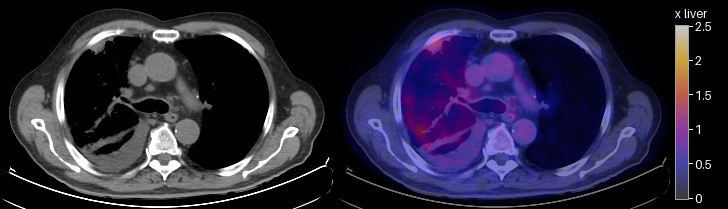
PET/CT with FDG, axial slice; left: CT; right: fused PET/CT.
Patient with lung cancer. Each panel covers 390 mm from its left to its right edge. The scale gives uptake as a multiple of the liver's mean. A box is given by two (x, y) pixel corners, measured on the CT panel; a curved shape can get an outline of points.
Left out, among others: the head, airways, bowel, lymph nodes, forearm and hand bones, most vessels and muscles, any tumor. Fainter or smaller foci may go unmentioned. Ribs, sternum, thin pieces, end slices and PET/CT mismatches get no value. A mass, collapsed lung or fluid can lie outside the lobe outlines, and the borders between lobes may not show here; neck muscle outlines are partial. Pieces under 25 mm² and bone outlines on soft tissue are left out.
Chest.
[{"structure": "left lower lobe", "location": "(189, 125)-(253, 167)", "uptake": "mean uptake 0.2 times the liver's"}, {"structure": "left upper lobe", "location": "(176, 36)-(267, 140)", "uptake": "mean uptake 0.2 times the liver's"}, {"structure": "right upper lobe", "location": "(66, 55)-(116, 111) and (108, 37)-(139, 68)", "uptake": "mean uptake 0.5 times the liver's"}, {"structure": "aorta", "location": "(146, 52)-(176, 81) and (176, 119)-(199, 145)", "uptake": "mean uptake 0.8 times the liver's"}, {"structure": "left deep back muscles", "location": "(169, 170)-(196, 185)", "uptake": "mean uptake 0.4 times the liver's"}, {"structure": "right deep back muscles", "location": "(134, 169)-(160, 185)", "uptake": "mean uptake 0.4 times the liver's"}, {"structure": "left scapula", "location": "outline (289, 127) (296, 128) (296, 132) (282, 141) (279, 150) (274, 155) (244, 176) (243, 173) (245, 171) (254, 168) (278, 149) (283, 133)"}, {"structure": "right scapula", "location": "outline (34, 119) (41, 119) (44, 122) (55, 152) (63, 160) (77, 166) (80, 169) (79, 171) (73, 169) (52, 151) (48, 136) (32, 123)"}, {"structure": "sternum", "location": "(153, 29)-(179, 42)"}, {"structure": "vertebrae (parts of two levels)", "location": "(150, 127)-(177, 154) and (169, 161)-(175, 164) and (149, 162)-(179, 178)", "uptake": "mean uptake 0.6 times the liver's"}, {"structure": "right ribs", "location": "(88, 31)-(118, 45) and (57, 86)-(63, 122) and outline (67, 143) (89, 164) (92, 170) (99, 174) (94, 174) (85, 169) (74, 158) and (141, 149)-(150, 167)"}, {"structure": "left ribs", "location": "(222, 33)-(255, 55) and (264, 105)-(272, 134) and (219, 158)-(249, 175)"}]